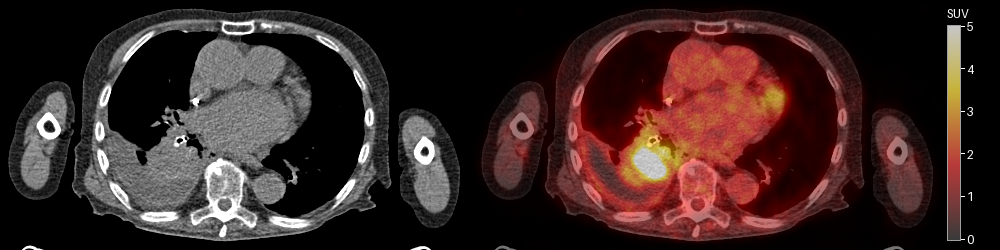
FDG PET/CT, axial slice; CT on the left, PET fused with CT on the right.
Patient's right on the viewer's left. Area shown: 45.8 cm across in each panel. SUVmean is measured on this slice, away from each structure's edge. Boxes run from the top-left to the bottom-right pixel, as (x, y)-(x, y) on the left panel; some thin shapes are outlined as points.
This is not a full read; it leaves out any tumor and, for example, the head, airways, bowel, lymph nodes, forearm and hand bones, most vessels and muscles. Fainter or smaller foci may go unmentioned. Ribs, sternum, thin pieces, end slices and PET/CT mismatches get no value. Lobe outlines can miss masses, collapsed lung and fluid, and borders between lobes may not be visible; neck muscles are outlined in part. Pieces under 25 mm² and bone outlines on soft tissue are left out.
Thoracic level.
Outlined structures:
- Lower lobe of the left lung: (263, 139)-(360, 216); mean SUV 0.6
- Lower lobe of the right lung: (123, 136)-(158, 164) and (187, 140)-(202, 151)
- Middle lobe of the right lung: (109, 74)-(189, 141) and (173, 111)-(179, 122); mean SUV 0.7
- Upper lobe of the left lung: (243, 34)-(363, 145); mean SUV 0.5
- Upper lobe of the right lung: outline (169, 31) (186, 34) (212, 32) (214, 36) (195, 54) (191, 73) (175, 79) (150, 79) (132, 91) (114, 118) (109, 118) (110, 94) (127, 62) (144, 43); mean SUV 0.4
- Heart muscle: (293, 92)-(309, 115)
- Left atrium: (203, 94)-(285, 150); mean SUV 1.9
- Aorta: (196, 40)-(242, 88) and (253, 172)-(285, 202); mean SUV 1.8
- Pulmonary artery: (246, 48)-(282, 81); mean SUV 1.8
- Left paraspinal muscles: (229, 220)-(268, 235); mean SUV 1.3
- Right paraspinal muscles: (180, 219)-(219, 233); mean SUV 1.0
- Left humerus: (414, 137)-(434, 164); mean SUV 0.6
- Right humerus: (37, 113)-(59, 139); mean SUV 0.5
- Sternum: (222, 22)-(253, 34)
- Vertebrae (parts of two levels): (192, 161)-(255, 225) and (220, 225)-(226, 235); mean SUV 1.7
- Right ribs: (123, 34)-(151, 61) and (99, 86)-(109, 107) and (96, 123)-(103, 141) and (98, 151)-(108, 173) and (110, 183)-(131, 208) and (143, 213)-(177, 221)
- Left ribs: (318, 36)-(337, 51) and (353, 71)-(365, 88) and (366, 109)-(372, 125) and (358, 145)-(368, 164) and (332, 180)-(352, 208) and (269, 216)-(306, 227)
Increased uptake in the chest, right of the midline covers (151, 128)-(208, 182) (peak above the display maximum of SUV 5).